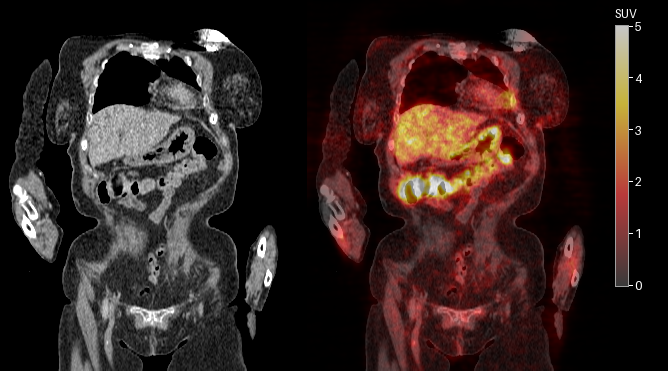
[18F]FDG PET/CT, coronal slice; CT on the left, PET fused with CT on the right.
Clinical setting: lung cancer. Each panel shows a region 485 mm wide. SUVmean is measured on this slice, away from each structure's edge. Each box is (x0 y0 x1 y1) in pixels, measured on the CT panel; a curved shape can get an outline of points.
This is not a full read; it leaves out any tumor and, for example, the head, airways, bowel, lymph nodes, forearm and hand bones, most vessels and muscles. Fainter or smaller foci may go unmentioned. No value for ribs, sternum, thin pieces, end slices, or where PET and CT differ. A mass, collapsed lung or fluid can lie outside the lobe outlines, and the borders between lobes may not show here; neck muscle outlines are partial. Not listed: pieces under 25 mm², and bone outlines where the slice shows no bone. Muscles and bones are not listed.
The plane lies in the front part of the trunk.
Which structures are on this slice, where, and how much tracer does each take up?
Anatomy and uptake:
- Liver: (88 105 179 166); SUVmean 2.7
- Right middle lobe: (93 77 153 111); SUVmean 0.6
- Left upper lobe: (157 58 197 87); SUVmean 0.7
- Right upper lobe: (101 52 158 78); SUVmean 0.4
- Stomach: (124 126 194 166); SUVmean 2.7; within 1 cm of its outline or inside it: peak above SUV 5, the top of the scale
- Right ventricle: (168 84 192 106); SUVmean 1.9
- Left femoral artery: (199 304 201 314)
- Right femoral artery: (102 298 106 318)
- Right femoral vein: (110 305 113 312)
Further areas of uptake in the abdomen or pelvis: (92 176 147 198) and (193 156 202 162); brightest of these: peak above SUV 5, the top of the scale.